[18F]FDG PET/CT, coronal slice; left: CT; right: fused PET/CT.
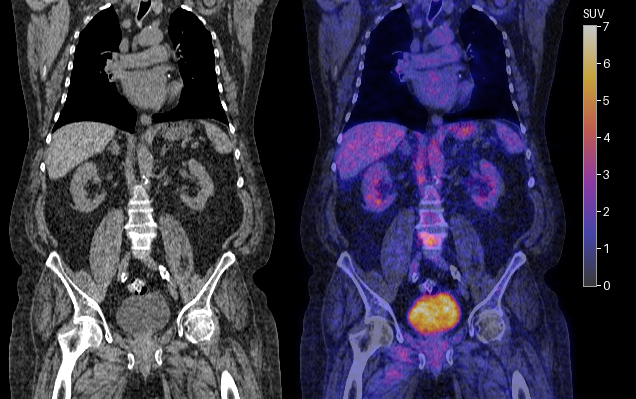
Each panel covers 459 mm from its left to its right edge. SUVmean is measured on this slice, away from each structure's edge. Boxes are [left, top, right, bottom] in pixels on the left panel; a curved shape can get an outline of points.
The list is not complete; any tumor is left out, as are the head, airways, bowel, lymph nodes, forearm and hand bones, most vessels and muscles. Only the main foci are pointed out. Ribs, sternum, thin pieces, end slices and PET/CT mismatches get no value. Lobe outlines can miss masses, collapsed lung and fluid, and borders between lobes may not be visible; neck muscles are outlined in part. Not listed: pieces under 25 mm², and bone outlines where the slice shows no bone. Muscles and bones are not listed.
The plane lies in the middle of the trunk.
| Structure | Location | Uptake |
|---|---|---|
| left adrenal gland | [160, 144, 170, 154] | - |
| right adrenal gland | [107, 139, 119, 154] | - |
| urinary bladder | [116, 292, 168, 332] | peak SUV 7.0 in this picture |
| left kidney | [180, 159, 213, 209] | SUVmean 1.9, similar to the liver |
| right kidney | [70, 161, 103, 211] | SUVmean 2.3, similar to the liver |
| liver | [46, 122, 114, 179] | SUVmean 2.2 |
| left lower lobe | [152, 90, 227, 123] | SUVmean 0.2, well below the liver |
| right lower lobe | [52, 81, 135, 130] | SUVmean 0.3, well below the liver |
| right middle lobe | [70, 66, 113, 87] | SUVmean 0.5, well below the liver |
| left upper lobe | [169, 9, 217, 104] | SUVmean 0.5, well below the liver |
| right upper lobe | [73, 7, 120, 68] | SUVmean 0.4, well below the liver |
| spleen | [199, 120, 231, 153] | SUVmean 1.9, similar to the liver |
| stomach | [160, 122, 192, 139] | SUVmean 2.5, similar to the liver |
| left thyroid lobe | [152, 0, 161, 14] | SUVmean 1.2, below the liver |
| right thyroid lobe | [131, 0, 137, 6] | - |
| myocardium | [169, 81, 182, 100] | - |
| left atrium | [122, 69, 166, 106] | SUVmean 1.7, below the liver |
| aorta | [136, 142, 151, 183] and [138, 28, 161, 46] | SUVmean 2.0, similar to the liver |
| left iliac artery | outline 159,264 161,264 168,272 168,276 173,281 174,286 172,286 170,280 168,280 165,276 162,276 159,271 | - |
| left iliac vein | [143, 255, 156, 269] and [169, 287, 177, 299] | SUVmean 1.2, below the liver |
| right iliac vein | [116, 251, 129, 280] | SUVmean 1.9, similar to the liver |
| portal and splenic vein | [191, 140, 198, 147] | - |
| pulmonary artery | [113, 45, 167, 66] | SUVmean 1.7, below the liver |
On PET there is increased uptake at [85, 200, 87, 203], in or next to the right kidney (peak SUV 4.5 in this picture).
A focus of increased uptake lies in the spine, at [135, 240, 142, 244]; peak SUV 5.0 in this picture.